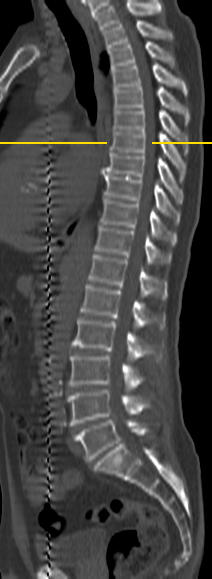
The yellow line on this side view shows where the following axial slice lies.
The line runs through the body of T7.
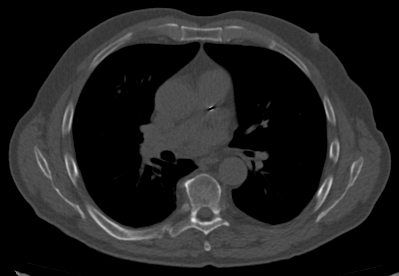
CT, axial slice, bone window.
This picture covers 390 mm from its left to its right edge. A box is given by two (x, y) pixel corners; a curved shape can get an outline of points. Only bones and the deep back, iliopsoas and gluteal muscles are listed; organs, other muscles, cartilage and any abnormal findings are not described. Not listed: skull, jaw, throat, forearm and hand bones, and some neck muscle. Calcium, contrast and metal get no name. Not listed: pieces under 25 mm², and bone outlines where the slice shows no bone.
| Structure | Location |
|---|---|
| part of T6 | (204, 241)-(209, 249) |
| T7 | (169, 173)-(229, 236) |
| sternum | (179, 26)-(223, 40) |
| left scapula | outline (359, 158) (363, 161) (362, 166) (354, 182) (337, 203) (317, 220) (318, 215) (344, 192) (349, 181) (351, 166) |
| right scapula | outline (35, 148) (44, 157) (54, 185) (64, 197) (79, 206) (84, 217) (60, 196) (43, 173) (36, 160) |
| left paraspinal muscles | (212, 229)-(249, 248) |
| right paraspinal muscles | (163, 230)-(200, 251) |
| right ribs | (90, 33)-(131, 68) and (62, 103)-(72, 135) and (66, 153)-(77, 186) and outline (87, 206) (122, 229) (156, 230) (167, 223) (171, 227) (160, 237) (118, 239) (93, 219) |
| left ribs | (279, 47)-(309, 75) and (324, 96)-(334, 125) and (330, 140)-(339, 163) and (313, 176)-(331, 211) |